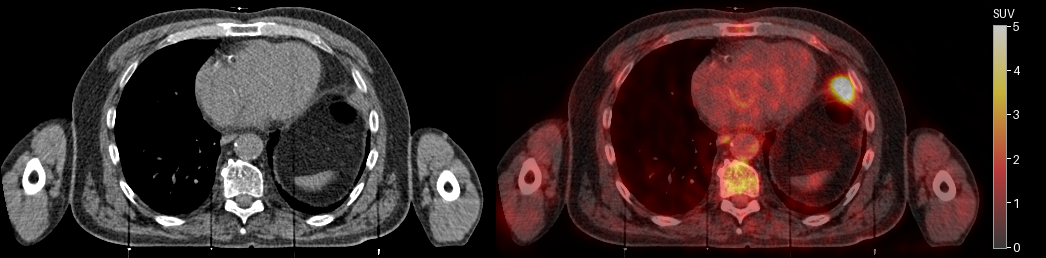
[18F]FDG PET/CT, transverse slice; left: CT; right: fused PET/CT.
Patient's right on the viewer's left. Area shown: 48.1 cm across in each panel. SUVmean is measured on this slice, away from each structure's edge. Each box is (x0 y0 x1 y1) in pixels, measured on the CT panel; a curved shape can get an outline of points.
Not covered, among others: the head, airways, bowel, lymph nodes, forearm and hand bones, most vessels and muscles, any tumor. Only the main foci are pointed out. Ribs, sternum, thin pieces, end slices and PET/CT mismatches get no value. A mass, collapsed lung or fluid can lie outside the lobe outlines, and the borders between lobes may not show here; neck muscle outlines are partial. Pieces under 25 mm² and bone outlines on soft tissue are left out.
Lower chest and upper abdomen.
On this slice:
- Left lower lobe: outline 277,184 295,199 315,207 325,207 338,200 342,201 327,212 301,212 281,196 and (266 131 279 166) and (355 164 364 181) and (366 136 368 152)
- Right lower lobe: (115 119 219 213); SUVmean 0.5
- Right middle lobe: (115 40 217 126); SUVmean 0.3
- Spleen: (295 171 331 189)
- Myocardium: outline 292,43 305,45 316,53 320,63 319,81 310,104 302,113 287,121 275,121 272,117 288,110 300,98 311,78 312,62 308,54 300,50 286,53 280,57 265,83 251,92 246,93 246,90 268,60; SUVmean 1.1
- Left atrium: (237 102 270 124); SUVmean 1.3
- Right atrium: (192 62 240 126); SUVmean 1.1
- Left ventricle: (248 51 311 116); SUVmean 1.3
- Right ventricle: (221 40 291 90); SUVmean 1.1
- Aorta: (235 133 263 158); SUVmean 1.6
- Left deep back muscles: (249 214 296 236); SUVmean 0.9
- Right deep back muscles: (191 214 237 235); SUVmean 0.8
- Left humerus: (437 170 459 201); SUVmean 0.7
- Right humerus: (23 158 44 194); SUVmean 1.1
- Sternum: (227 22 262 35)
- Vertebra: (221 159 262 196) and (224 204 262 221); SUVmean 2.8
- Right ribs: (120 63 136 86) and (107 110 114 127) and (109 145 119 164) and (121 182 136 203) and (157 216 185 224)
- Left ribs: (312 40 331 53) and (352 71 365 92) and (369 111 377 132) and (366 150 376 169) and (348 184 362 204) and (306 216 331 224)
There is a focus of increased uptake in the chest, left of the midline, next to a left rib (peak above SUV 5, the top of the scale), at (333 76 358 103).